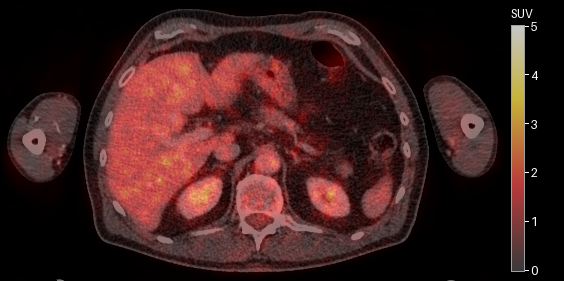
FDG PET/CT, axial slice; PET fused with CT.
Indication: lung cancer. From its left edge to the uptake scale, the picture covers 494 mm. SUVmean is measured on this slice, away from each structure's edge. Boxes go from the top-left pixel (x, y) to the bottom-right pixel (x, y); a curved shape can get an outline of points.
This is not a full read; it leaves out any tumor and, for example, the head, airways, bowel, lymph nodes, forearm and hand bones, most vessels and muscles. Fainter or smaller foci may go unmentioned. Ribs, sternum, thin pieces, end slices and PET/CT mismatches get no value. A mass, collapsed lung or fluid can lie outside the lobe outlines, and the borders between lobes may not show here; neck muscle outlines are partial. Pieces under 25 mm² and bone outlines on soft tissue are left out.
Abdomen.
| Structure | Location | Uptake |
|---|---|---|
| left adrenal gland | (291, 152) to (310, 164) | - |
| right adrenal gland | (212, 162) to (225, 167) | - |
| left kidney | (306, 178) to (350, 217) | SUVmean 1.7 |
| right kidney | (177, 176) to (222, 218) | SUVmean 2.0 |
| liver | (106, 52) to (263, 231) | SUVmean 1.7 |
| pancreas | (255, 105) to (299, 132) and (337, 162) to (351, 175) | SUVmean 1.0 |
| spleen | (361, 179) to (391, 217) | SUVmean 1.1 |
| stomach | (246, 56) to (296, 109) | SUVmean 1.4 |
| aorta | (255, 150) to (279, 172) | SUVmean 1.6 |
| inferior vena cava | (214, 142) to (239, 160) | SUVmean 1.2 |
| portal and splenic vein | (158, 127) to (214, 147) and (295, 141) to (317, 154) | - |
| left deep back muscles | (263, 233) to (345, 260) | SUVmean 0.5 |
| right deep back muscles | (180, 235) to (251, 258) | SUVmean 0.5 |
| left humerus | (461, 114) to (483, 138) | SUVmean 0.5 |
| right humerus | (23, 129) to (45, 154) | SUVmean 0.6 |
| vertebra | (235, 175) to (282, 249) | SUVmean 1.3 |
| right ribs | (120, 67) to (134, 86) and (106, 112) to (111, 124) and (100, 150) to (105, 164) and (114, 201) to (123, 214) and (192, 229) to (217, 235) and (157, 236) to (171, 241) | - |
| left ribs | (381, 78) to (394, 92) and (400, 113) to (407, 123) and (405, 142) to (410, 155) and (395, 187) to (404, 201) and (284, 216) to (322, 232) and (352, 232) to (362, 238) | - |